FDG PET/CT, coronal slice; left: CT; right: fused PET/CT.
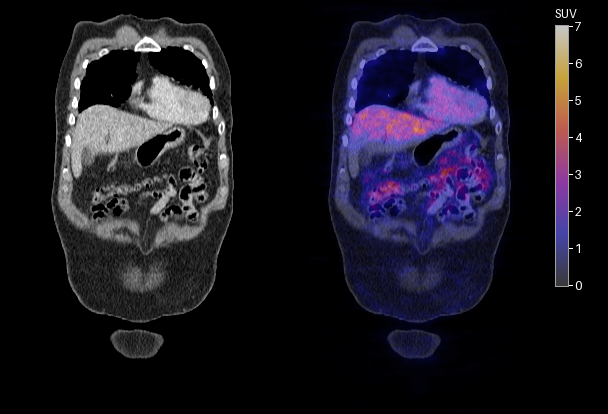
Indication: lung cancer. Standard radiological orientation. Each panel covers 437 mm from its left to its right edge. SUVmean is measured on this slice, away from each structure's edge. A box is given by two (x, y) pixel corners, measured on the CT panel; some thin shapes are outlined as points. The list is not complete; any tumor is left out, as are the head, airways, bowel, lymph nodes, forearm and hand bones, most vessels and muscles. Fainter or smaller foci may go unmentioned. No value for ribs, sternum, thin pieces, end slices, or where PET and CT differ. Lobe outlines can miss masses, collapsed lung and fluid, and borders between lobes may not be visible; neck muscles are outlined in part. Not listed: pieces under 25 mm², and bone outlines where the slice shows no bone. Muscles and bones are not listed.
The plane lies in the front part of the trunk.
Gallbladder (81, 146)-(93, 164): mean SUV 0.6. Liver, (71, 105)-(170, 177), mean SUV 2.4. The middle lobe of the right lung is at (79, 82)-(129, 111), mean SUV 0.8. Upper lobe of the left lung (149, 47)-(210, 98): mean SUV 0.5. Upper lobe of the right lung, (83, 51)-(139, 85), mean SUV 0.6. Stomach with its contents (133, 127)-(184, 166): mean SUV 0.3. The heart muscle is at (176, 90)-(209, 117), mean SUV 2.0. Right atrium: (129, 90)-(132, 100). Left ventricle at (192, 101)-(201, 110). The right ventricle is at (140, 79)-(203, 125), mean SUV 2.1.